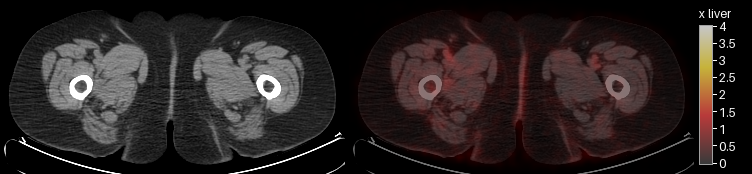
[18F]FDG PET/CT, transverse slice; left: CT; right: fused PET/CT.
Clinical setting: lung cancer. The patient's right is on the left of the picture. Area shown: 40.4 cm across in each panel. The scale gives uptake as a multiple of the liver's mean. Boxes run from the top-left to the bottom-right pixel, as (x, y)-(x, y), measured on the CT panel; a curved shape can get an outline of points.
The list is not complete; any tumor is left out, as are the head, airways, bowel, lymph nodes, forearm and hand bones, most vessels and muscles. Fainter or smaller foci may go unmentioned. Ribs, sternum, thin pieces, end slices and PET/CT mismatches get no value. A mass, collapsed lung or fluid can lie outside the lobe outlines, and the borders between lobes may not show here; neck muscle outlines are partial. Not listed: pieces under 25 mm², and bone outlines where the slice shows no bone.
Upper thighs.
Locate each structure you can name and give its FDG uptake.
Structures:
Left gluteus maximus: (233, 109)-(262, 138); mean uptake 0.3 times the liver's
Right gluteus maximus: (83, 114)-(115, 141); mean uptake 0.3 times the liver's
Left femur: (257, 74)-(280, 99); mean uptake 0.2 times the liver's
Right femur: (69, 75)-(92, 99); mean uptake 0.4 times the liver's